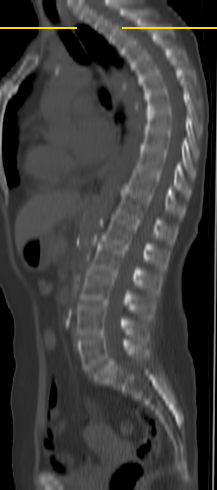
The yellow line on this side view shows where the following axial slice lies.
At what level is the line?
The line runs through the body of T2.
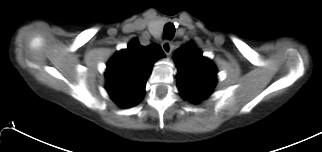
Axial CT, soft-tissue window.
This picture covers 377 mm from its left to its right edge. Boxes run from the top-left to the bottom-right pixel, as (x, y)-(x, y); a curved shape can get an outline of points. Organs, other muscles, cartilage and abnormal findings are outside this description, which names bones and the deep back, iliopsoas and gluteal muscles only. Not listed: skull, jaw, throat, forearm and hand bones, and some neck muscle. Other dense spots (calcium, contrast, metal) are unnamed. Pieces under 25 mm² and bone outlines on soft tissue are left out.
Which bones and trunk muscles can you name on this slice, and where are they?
Anatomy:
- Part of T1: (159, 60)-(171, 65)
- T2 vertebra: (149, 64)-(172, 82)
- Part of T3: outline (153, 85) (155, 85) (154, 95) (160, 101) (167, 95) (168, 87) (178, 98) (162, 112) (161, 127) (158, 110) (147, 100)
- Left 1st rib: (203, 49)-(213, 58)
- Left 2nd rib: (217, 72)-(225, 80)
- Left 3rd rib: (212, 92)-(221, 98) and (172, 85)-(180, 94)
- Left 4th rib: (183, 103)-(202, 111)
- Right 1st rib: (116, 40)-(126, 49)
- Right 2nd rib: (98, 63)-(105, 73)
- Right 3rd rib: (100, 88)-(109, 99) and (146, 83)-(149, 89)
- Right 4th rib: (117, 108)-(140, 114)
- Left clavicle: outline (237, 41) (262, 58) (274, 60) (274, 67) (254, 64) (239, 49)
- Right clavicle: outline (88, 30) (93, 31) (91, 36) (75, 49) (66, 49) (62, 46) (68, 45) (81, 33)
- Right humerus: (31, 36)-(43, 50)
- Left scapula: outline (289, 49) (294, 50) (301, 60) (300, 73) (289, 84) (266, 94) (250, 108) (244, 109) (287, 73) (282, 57) and (219, 88)-(233, 107)
- Right scapula: outline (45, 66) (56, 69) (72, 83) (78, 81) (77, 66) (85, 68) (86, 79) (98, 85) (104, 94) (103, 109) (93, 109) (74, 96) (70, 87) (47, 71) and (54, 47)-(72, 52)
- Left deep back muscles: (165, 104)-(182, 121)
- Right deep back muscles: (143, 105)-(157, 121)